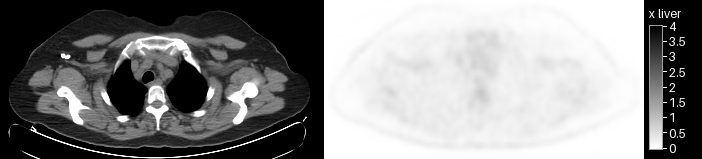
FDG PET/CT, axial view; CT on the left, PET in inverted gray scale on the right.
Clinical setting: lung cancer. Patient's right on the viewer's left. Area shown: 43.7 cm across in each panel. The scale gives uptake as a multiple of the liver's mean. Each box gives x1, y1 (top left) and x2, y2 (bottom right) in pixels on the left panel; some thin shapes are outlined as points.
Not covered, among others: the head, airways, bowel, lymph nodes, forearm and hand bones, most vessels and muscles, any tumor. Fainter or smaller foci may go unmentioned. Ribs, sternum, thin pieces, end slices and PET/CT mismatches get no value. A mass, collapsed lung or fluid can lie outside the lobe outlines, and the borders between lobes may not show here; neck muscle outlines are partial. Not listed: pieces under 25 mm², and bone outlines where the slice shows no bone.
Level of the thoracic inlet.
The left upper lobe is at x1=167 y1=62 x2=207 y2=111, mean uptake 0.2 times the liver's. Right upper lobe x1=108 y1=61 x2=146 y2=115: mean uptake 0.3 times the liver's. Left deep back muscles x1=161 y1=113 x2=178 y2=128: mean uptake 0.3 times the liver's. Right deep back muscles: x1=137 y1=114 x2=154 y2=129. Left clavicle: x1=170 y1=47 x2=179 y2=54. The right clavicle is at x1=138 y1=49 x2=144 y2=55. Left humerus at x1=246 y1=78 x2=259 y2=91. The left scapula is at outline 245,83 257,92 253,97 244,99 247,112 244,118 236,123 234,119 240,106 227,97 231,92 239,90, mean uptake 0.4 times the liver's. Right scapula x1=57 y1=85 x2=85 y2=123: mean uptake 0.5 times the liver's. Sternum: x1=138 y1=36 x2=176 y2=50. Vertebra at x1=148 y1=86 x2=164 y2=102 and x1=146 y1=106 x2=167 y2=129. The right ribs are at x1=114 y1=51 x2=128 y2=73 and x1=102 y1=92 x2=110 y2=105 and x1=118 y1=116 x2=128 y2=121. Left ribs: x1=185 y1=47 x2=199 y2=72 and x1=206 y1=88 x2=212 y2=100 and x1=193 y1=111 x2=203 y2=116.